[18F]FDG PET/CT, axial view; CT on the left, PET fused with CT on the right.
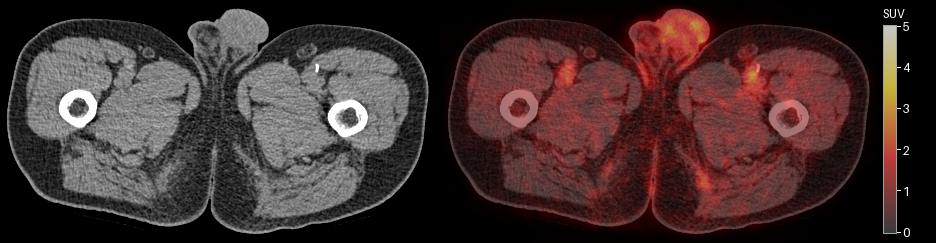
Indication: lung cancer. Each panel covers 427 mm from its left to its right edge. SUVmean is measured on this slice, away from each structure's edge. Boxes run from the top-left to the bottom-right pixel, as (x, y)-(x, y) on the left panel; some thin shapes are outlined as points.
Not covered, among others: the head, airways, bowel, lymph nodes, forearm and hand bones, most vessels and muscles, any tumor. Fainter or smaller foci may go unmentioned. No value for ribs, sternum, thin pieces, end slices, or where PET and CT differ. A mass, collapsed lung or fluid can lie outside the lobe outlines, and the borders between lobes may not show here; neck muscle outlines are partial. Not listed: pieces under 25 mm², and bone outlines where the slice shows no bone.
Upper thighs.
Left gluteus maximus (267, 155)-(356, 211): SUVmean 0.7. Right gluteus maximus (66, 144)-(149, 198): SUVmean 0.6. Left femur (328, 99)-(367, 137): SUVmean 0.9. The right femur is at (59, 89)-(96, 127), SUVmean 0.9.